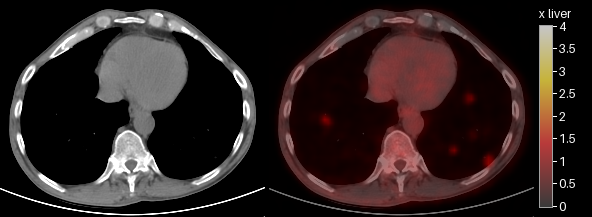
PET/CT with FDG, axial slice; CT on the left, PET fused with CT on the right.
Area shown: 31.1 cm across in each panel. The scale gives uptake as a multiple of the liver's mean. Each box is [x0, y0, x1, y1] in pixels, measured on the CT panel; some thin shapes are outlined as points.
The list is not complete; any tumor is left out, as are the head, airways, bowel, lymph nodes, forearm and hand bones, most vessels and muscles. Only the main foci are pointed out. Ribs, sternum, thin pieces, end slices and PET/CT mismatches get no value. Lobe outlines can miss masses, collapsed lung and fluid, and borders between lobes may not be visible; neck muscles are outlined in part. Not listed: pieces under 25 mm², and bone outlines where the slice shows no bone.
The slice passes through the chest.
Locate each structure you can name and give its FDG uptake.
[{"structure": "left lower lobe", "location": "[148, 64, 241, 178]", "uptake": "mean uptake 0.2 times the liver's"}, {"structure": "right lower lobe", "location": "[21, 78, 129, 183]", "uptake": "mean uptake 0.2 times the liver's"}, {"structure": "left upper lobe", "location": "outline 174,33 193,38 220,63 190,78 189,56", "uptake": "mean uptake 0.1 times the liver's"}, {"structure": "myocardium", "location": "outline 167,43 174,43 184,50 189,64 188,80 180,95 171,104 159,109 148,108 133,95 131,80 145,59"}, {"structure": "right atrium", "location": "[98, 58, 127, 92]", "uptake": "mean uptake 0.8 times the liver's"}, {"structure": "left ventricle", "location": "[138, 49, 183, 100]", "uptake": "mean uptake 0.7 times the liver's"}, {"structure": "right ventricle", "location": "[108, 36, 166, 82]", "uptake": "mean uptake 0.7 times the liver's"}, {"structure": "aorta", "location": "[133, 113, 154, 135]", "uptake": "mean uptake 0.8 times the liver's"}, {"structure": "inferior vena cava", "location": "[98, 86, 122, 101]"}, {"structure": "left deep back muscles", "location": "[136, 178, 182, 195]", "uptake": "mean uptake 0.4 times the liver's"}, {"structure": "right deep back muscles", "location": "[79, 179, 127, 201]", "uptake": "mean uptake 0.4 times the liver's"}, {"structure": "sternum", "location": "[119, 17, 139, 22]"}, {"structure": "vertebrae (parts of two levels)", "location": "[112, 130, 152, 175] and [127, 176, 135, 191]", "uptake": "mean uptake 0.9 times the liver's"}, {"structure": "right ribs", "location": "[50, 40, 67, 58] and [22, 66, 34, 83] and [15, 101, 21, 117] and [17, 134, 24, 153] and [96, 158, 113, 182] and [38, 174, 64, 191]"}, {"structure": "left ribs", "location": "[204, 43, 221, 60] and [233, 71, 246, 88] and [243, 101, 249, 118] and [233, 133, 242, 152] and [148, 156, 157, 170] and [192, 168, 219, 184]"}]